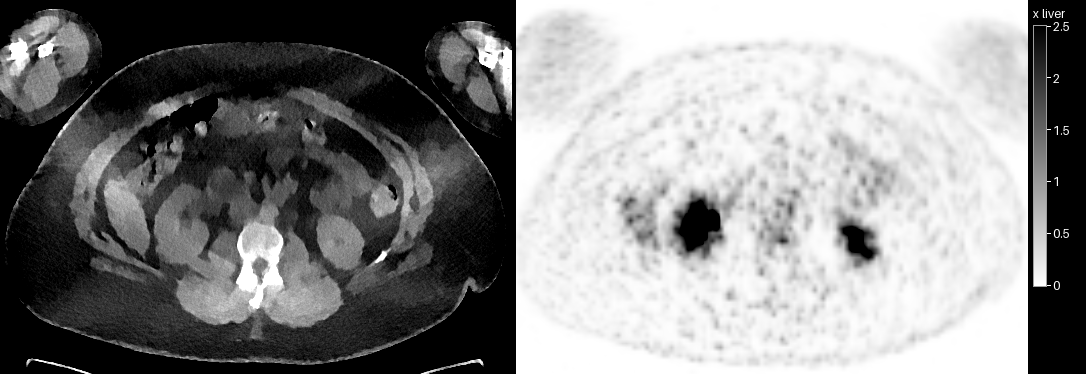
[18F]FDG PET/CT, transverse slice; left: CT; right: PET, darker meaning more uptake.
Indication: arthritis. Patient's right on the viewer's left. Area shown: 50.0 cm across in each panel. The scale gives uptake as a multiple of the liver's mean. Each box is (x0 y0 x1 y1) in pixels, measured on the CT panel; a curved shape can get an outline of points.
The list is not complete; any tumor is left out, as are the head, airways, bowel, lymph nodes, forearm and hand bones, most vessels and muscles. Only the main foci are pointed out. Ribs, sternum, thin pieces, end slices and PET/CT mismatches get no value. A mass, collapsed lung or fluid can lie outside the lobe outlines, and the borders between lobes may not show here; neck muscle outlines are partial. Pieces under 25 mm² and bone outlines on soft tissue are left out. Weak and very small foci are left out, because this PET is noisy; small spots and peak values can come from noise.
Abdomen.
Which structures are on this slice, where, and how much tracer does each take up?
The left kidney is at (318 217 363 268), over 2.5 x liver, where the scale ends. Right kidney (153 183 206 262): over 2.5 x liver, where the scale ends. Liver, (105 180 147 250), here 0.9 times the whole liver's mean. The pancreas is at (215 171 226 177). Stomach at (261 114 274 125). Aorta (259 203 278 222): mean uptake 0.9 times the liver's. The inferior vena cava is at (230 197 252 217), mean uptake 0.5 times the liver's. Left deep back muscles, (266 279 337 323), mean uptake 0.2 times the liver's. Right deep back muscles (181 279 248 322): mean uptake 0.2 times the liver's. Left psoas (284 232 305 272): mean uptake 0.1 times the liver's. Right psoas (209 233 234 271): mean uptake 0.2 times the liver's. The vertebrae (parts of two levels) are at (236 223 283 288) and (245 274 255 285) and (264 274 274 283) and (253 291 261 306), mean uptake 0.9 times the liver's. The left rib is at (375 250 388 261).
Increased uptake in or close to the left kidney lies at (325 225 358 259); peak over 2.5 x liver, where the scale ends. On PET there is increased uptake at (159 199 203 251), in or next to the right kidney (peak over 2.5 x liver, where the scale ends).